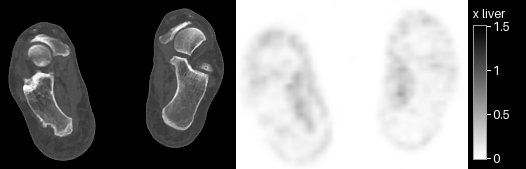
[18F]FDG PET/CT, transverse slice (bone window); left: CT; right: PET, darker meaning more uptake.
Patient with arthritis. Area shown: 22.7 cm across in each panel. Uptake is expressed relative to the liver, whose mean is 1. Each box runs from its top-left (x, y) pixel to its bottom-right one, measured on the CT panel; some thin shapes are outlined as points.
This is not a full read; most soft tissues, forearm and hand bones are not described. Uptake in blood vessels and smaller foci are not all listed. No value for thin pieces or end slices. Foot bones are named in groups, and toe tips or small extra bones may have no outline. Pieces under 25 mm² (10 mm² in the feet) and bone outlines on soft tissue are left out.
The slice passes through the ankles or feet.
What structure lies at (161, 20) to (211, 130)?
Left tarsal bones, mean uptake 0.1 times the liver's.
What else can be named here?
Right tarsal bones: (22, 33) to (73, 136); mean uptake 0.1 times the liver's